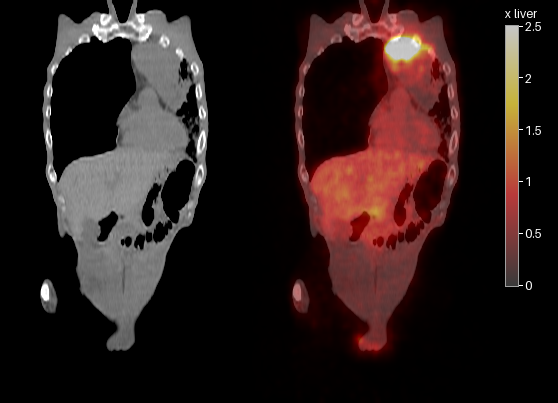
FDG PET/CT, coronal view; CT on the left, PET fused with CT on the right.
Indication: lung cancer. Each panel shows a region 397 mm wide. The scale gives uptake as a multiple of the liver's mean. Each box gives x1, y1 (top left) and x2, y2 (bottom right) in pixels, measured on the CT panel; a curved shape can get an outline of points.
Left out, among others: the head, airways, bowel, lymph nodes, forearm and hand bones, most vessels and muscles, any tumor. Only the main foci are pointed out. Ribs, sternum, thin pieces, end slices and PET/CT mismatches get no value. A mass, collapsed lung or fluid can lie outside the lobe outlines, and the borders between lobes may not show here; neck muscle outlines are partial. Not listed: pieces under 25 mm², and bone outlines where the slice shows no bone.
The plane lies in the front part of the trunk.
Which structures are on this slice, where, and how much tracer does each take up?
[{"structure": "gallbladder", "location": "x1=80 y1=219 x2=99 y2=240", "uptake": "mean uptake 0.7 times the liver's"}, {"structure": "liver", "location": "x1=60 y1=147 x2=176 y2=233", "uptake": "here 1.0 times the whole liver's mean"}, {"structure": "right lower lobe", "location": "x1=54 y1=150 x2=78 y2=174"}, {"structure": "right middle lobe", "location": "x1=51 y1=103 x2=122 y2=155", "uptake": "mean uptake 0.1 times the liver's"}, {"structure": "left upper lobe", "location": "x1=181 y1=62 x2=185 y2=77 and x1=183 y1=103 x2=185 y2=108"}, {"structure": "right upper lobe", "location": "x1=51 y1=37 x2=133 y2=111", "uptake": "mean uptake 0.1 times the liver's"}, {"structure": "stomach", "location": "outline 164,166 173,166 173,168 168,172 165,180 161,180 160,183 156,184 157,196 155,197 155,202 159,206 157,215 149,227 136,227 141,203 146,194 150,193 151,184 154,183 157,172 163,169", "uptake": "mean uptake 0.7 times the liver's"}, {"structure": "myocardium", "location": "outline 156,112 171,112 172,116 176,116 179,119 188,134 187,146 183,146 182,149 173,149 172,146 167,146 166,143 161,143 160,140 157,140 151,127 151,119 156,115"}, {"structure": "right atrium", "location": "x1=116 y1=109 x2=125 y2=130"}, {"structure": "left ventricle", "location": "x1=160 y1=119 x2=185 y2=146", "uptake": "mean uptake 0.7 times the liver's"}, {"structure": "right ventricle", "location": "x1=124 y1=91 x2=172 y2=149", "uptake": "mean uptake 0.8 times the liver's"}, {"structure": "right ilium", "location": "x1=41 y1=284 x2=48 y2=299"}, {"structure": "left clavicle", "location": "x1=137 y1=16 x2=143 y2=24"}, {"structure": "right clavicle", "location": "x1=101 y1=16 x2=110 y2=27"}, {"structure": "sternum", "location": "x1=105 y1=22 x2=142 y2=40"}, {"structure": "right ribs", "location": "x1=79 y1=37 x2=88 y2=43 and x1=66 y1=50 x2=70 y2=55 and x1=52 y1=66 x2=56 y2=74 and x1=48 y1=87 x2=51 y2=96 and x1=46 y1=106 x2=50 y2=115 and x1=46 y1=131 x2=51 y2=146 and x1=48 y1=166 x2=53 y2=174"}, {"structure": "left ribs", "location": "x1=160 y1=37 x2=168 y2=46 and x1=176 y1=50 x2=182 y2=55 and x1=191 y1=66 x2=197 y2=74 and x1=196 y1=84 x2=201 y2=99 and x1=200 y1=109 x2=204 y2=118 and x1=197 y1=131 x2=204 y2=152"}]
Increased uptake in the chest, left of the midline covers x1=132 y1=34 x2=178 y2=68 (peak above 2.5 times the liver's mean, the top of the scale).